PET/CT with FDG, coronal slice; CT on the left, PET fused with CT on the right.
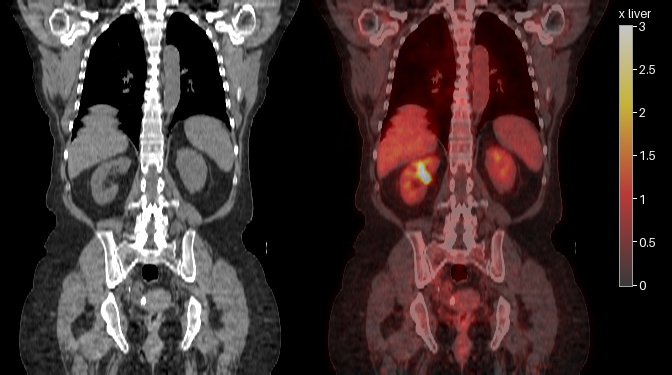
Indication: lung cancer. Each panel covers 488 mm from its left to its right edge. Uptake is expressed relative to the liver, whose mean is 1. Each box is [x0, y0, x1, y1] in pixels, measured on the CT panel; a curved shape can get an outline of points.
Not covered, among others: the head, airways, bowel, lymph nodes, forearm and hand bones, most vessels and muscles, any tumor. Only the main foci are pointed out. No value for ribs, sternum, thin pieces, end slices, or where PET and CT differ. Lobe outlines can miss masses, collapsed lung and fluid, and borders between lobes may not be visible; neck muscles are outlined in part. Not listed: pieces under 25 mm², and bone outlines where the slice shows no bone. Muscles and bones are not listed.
The plane lies in the back part of the trunk.
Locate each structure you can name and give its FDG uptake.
Outlined structures:
- Left kidney: [176, 147, 207, 193]; mean uptake 1.1 times the liver's
- Right kidney: [91, 156, 130, 205]; mean uptake 1.1 times the liver's
- Liver: [68, 103, 128, 180] and [74, 103, 79, 121]; mean uptake on this slice 1.1 times the whole liver's mean
- Left lower lobe: [172, 53, 229, 124]; mean uptake 0.3 times the liver's
- Right lower lobe: outline 93,66 108,66 109,69 113,69 116,66 112,72 114,75 112,86 113,90 120,94 121,97 138,97 143,91 137,146 132,137 122,127 119,127 121,124 121,116 119,115 121,109 117,105 112,105 111,102 92,102 91,105 86,105 82,115 77,119 79,124 75,128 74,136 72,136 75,119 78,118 85,75 87,69 92,69 and [127, 53, 145, 71] and [115, 78, 121, 83]; mean uptake 0.3 times the liver's
- Left upper lobe: [166, 12, 216, 61]; mean uptake 0.2 times the liver's
- Right upper lobe: [87, 16, 142, 68]; mean uptake 0.3 times the liver's
- Spleen: [184, 116, 233, 171]; mean uptake 0.7 times the liver's
- Aorta: [164, 44, 180, 111]; mean uptake 0.7 times the liver's
Increased uptake in or close to the right kidney lies at [108, 162, 121, 183]; peak over 3 x liver, where the scale ends.